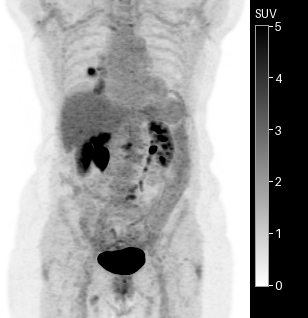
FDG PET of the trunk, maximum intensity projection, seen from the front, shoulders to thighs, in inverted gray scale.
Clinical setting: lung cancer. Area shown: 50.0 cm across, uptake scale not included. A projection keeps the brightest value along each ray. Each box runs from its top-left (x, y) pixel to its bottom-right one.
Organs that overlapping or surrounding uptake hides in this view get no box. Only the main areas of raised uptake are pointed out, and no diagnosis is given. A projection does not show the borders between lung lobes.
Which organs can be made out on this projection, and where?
The liver is at (60, 89) to (144, 165), projected value about SUV 2.9. Spleen (142, 96) to (189, 129): projected value about SUV 2.3. The left kidney is at (146, 117) to (178, 176), peak over SUV 5, where the scale ends. The right kidney is at (72, 131) to (116, 186), peak over SUV 5, where the scale ends. Urinary bladder (96, 245) to (146, 276): peak over SUV 5, where the scale ends.
A focus of increased uptake lies in the chest, right of the midline, at (87, 68) to (95, 76); peak over SUV 5, where the scale ends.
There is also increased uptake at (124, 143) to (132, 149) on this projection (peak over SUV 5, where the scale ends).